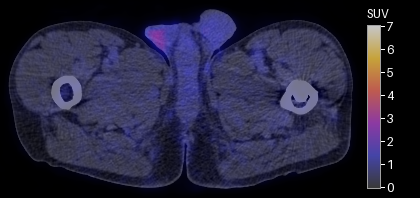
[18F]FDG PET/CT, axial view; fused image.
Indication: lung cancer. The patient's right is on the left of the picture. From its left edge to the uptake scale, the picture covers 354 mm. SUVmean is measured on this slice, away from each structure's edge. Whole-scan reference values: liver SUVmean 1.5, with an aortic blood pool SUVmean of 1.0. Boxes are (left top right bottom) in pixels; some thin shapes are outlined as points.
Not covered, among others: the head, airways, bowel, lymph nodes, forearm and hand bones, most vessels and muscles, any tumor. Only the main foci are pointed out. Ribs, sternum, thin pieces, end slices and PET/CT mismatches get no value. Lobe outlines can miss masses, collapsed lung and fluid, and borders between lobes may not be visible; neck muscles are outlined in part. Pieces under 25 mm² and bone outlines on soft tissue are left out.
Level of the upper thighs, below the pelvic bones.
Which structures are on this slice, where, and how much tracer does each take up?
| Structure | Location | Uptake |
|---|---|---|
| left gluteus maximus | (224 123 332 176) | SUVmean 0.4 |
| right gluteus maximus | (49 123 145 173) | SUVmean 0.4 |
| left femur | (280 79 317 114) | SUVmean 0.6 |
| right femur | (51 75 81 109) | SUVmean 0.6 |